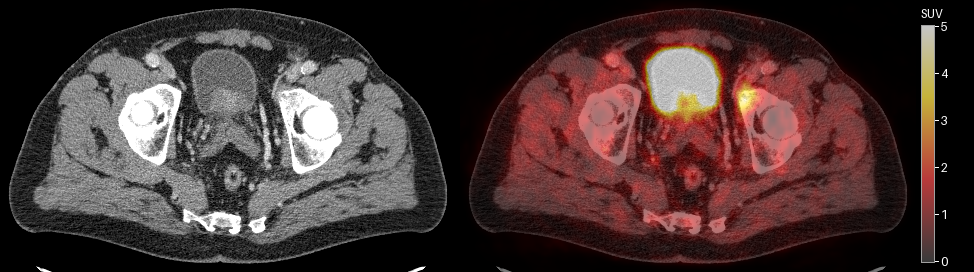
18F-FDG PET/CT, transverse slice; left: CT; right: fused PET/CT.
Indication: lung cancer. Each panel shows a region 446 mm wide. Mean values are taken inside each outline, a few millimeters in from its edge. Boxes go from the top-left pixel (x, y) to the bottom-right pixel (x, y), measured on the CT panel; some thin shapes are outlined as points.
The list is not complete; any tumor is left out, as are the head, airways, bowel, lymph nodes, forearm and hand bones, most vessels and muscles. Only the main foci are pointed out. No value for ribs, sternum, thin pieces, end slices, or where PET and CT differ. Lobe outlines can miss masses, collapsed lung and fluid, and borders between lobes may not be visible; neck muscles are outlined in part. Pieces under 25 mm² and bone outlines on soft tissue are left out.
Pelvis.
[{"structure": "urinary bladder", "location": "(192, 50) to (255, 114)", "uptake": "peak above SUV 5, the top of the scale"}, {"structure": "left external iliac or femoral artery", "location": "(301, 60) to (315, 73)"}, {"structure": "right external iliac or femoral artery", "location": "(146, 54) to (158, 67)"}, {"structure": "left external iliac or femoral vein", "location": "(286, 65) to (300, 82)"}, {"structure": "right external iliac or femoral vein", "location": "(159, 60) to (175, 78)"}, {"structure": "left gluteus maximus", "location": "(269, 169) to (412, 238)", "uptake": "SUVmean 0.7"}, {"structure": "right gluteus maximus", "location": "(44, 156) to (180, 233)", "uptake": "SUVmean 0.7"}, {"structure": "left gluteus medius", "location": "(332, 114) to (402, 178)", "uptake": "SUVmean 0.9"}, {"structure": "right gluteus medius", "location": "(58, 105) to (108, 168)", "uptake": "SUVmean 1.1"}, {"structure": "left gluteus minimus", "location": "outline (366, 105) (374, 108) (366, 138) (340, 167) (324, 173)", "uptake": "SUVmean 0.9"}, {"structure": "right gluteus minimus", "location": "(98, 109) to (132, 155)", "uptake": "SUVmean 1.2"}, {"structure": "left iliopsoas", "location": "(306, 65) to (362, 96)", "uptake": "SUVmean 1.0"}, {"structure": "right iliopsoas", "location": "(107, 57) to (155, 85)", "uptake": "SUVmean 0.9"}, {"structure": "left ilium and acetabulum", "location": "(279, 88) to (341, 172)", "uptake": "SUVmean 1.2 outside the focus"}, {"structure": "right ilium and acetabulum", "location": "(119, 84) to (180, 164)", "uptake": "SUVmean 1.1"}, {"structure": "sacrum", "location": "(184, 210) to (241, 233) and (250, 217) to (264, 232)", "uptake": "SUVmean 1.3"}, {"structure": "left femur", "location": "(301, 106) to (340, 139)", "uptake": "SUVmean 0.7"}, {"structure": "right femur", "location": "(133, 103) to (152, 124)"}]
There is a focus of increased uptake over the left hip bone (peak SUV 4.6 in this picture), at (281, 96) to (287, 103).